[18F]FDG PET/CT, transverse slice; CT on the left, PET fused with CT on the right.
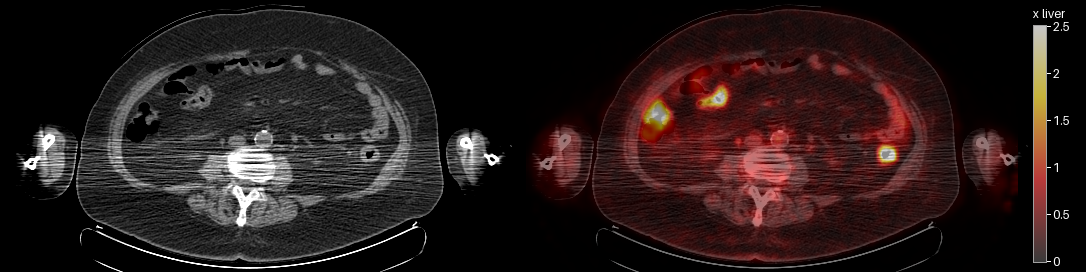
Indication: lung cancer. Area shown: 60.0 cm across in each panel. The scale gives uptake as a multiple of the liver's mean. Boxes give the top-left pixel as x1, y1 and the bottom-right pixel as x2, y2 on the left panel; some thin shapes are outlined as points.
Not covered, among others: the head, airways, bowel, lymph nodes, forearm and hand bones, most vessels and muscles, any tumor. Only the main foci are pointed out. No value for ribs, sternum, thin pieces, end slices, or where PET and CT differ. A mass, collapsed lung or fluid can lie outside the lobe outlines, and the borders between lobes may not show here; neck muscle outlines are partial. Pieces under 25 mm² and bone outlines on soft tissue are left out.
The slice passes through the abdomen.
Aorta, x1=253 y1=130 x2=272 y2=147, mean uptake 0.9 times the liver's. The inferior vena cava is at x1=229 y1=135 x2=243 y2=144. Left deep back muscles x1=249 y1=199 x2=294 y2=227: mean uptake 0.3 times the liver's. Right deep back muscles x1=189 y1=192 x2=236 y2=223: mean uptake 0.3 times the liver's. Left psoas, x1=274 y1=158 x2=290 y2=188, mean uptake 0.3 times the liver's. Right psoas, x1=200 y1=154 x2=226 y2=180, mean uptake 0.5 times the liver's. The vertebrae (parts of two levels) are at x1=229 y1=147 x2=274 y2=182 and outline 236,186 240,188 245,197 253,190 258,193 259,197 259,199 252,200 245,208 245,221 242,225 237,223 241,207 232,192 and x1=258 y1=188 x2=265 y2=199.
There is also increased uptake at x1=364 y1=148 x2=378 y2=160 and x1=195 y1=91 x2=208 y2=103 (highest among them: peak above 2.5 times the liver's mean, the top of the scale), outside the named organs. Uptake is also increased at x1=131 y1=104 x2=150 y2=124 (peak above 2.5 times the liver's mean, the top of the scale).